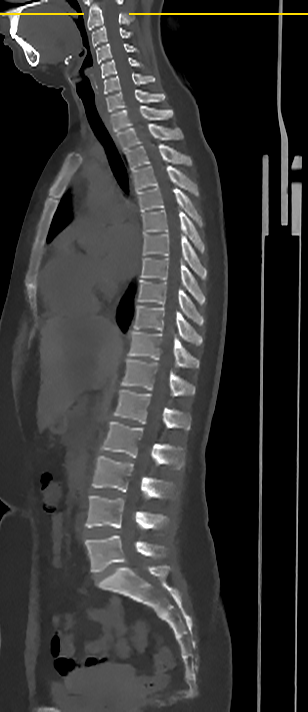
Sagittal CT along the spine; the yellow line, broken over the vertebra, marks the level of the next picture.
The line runs through the body of C2.
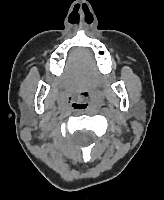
Transverse CT slice, soft-tissue window.
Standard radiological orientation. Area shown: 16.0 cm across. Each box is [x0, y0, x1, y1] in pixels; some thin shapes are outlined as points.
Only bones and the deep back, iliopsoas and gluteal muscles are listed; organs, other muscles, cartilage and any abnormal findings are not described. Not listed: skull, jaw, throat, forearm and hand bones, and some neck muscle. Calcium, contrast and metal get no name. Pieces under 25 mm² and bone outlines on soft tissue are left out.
[{"structure": "C2 vertebra", "location": "[64, 115, 107, 162]"}]